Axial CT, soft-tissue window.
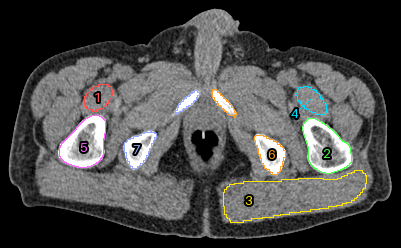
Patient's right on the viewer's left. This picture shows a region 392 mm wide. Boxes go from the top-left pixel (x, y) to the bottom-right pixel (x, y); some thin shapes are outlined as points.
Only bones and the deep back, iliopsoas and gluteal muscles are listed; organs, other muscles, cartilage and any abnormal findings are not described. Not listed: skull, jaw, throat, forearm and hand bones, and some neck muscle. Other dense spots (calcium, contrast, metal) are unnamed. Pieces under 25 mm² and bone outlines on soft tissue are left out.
Pelvis.
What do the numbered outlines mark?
1: right iliopsoas
2: left femur
3: left gluteus maximus
4: left iliopsoas
5: right femur
6: left hip bone
7: right hip bone
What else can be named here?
Right gluteus maximus: (43, 166) to (185, 217)